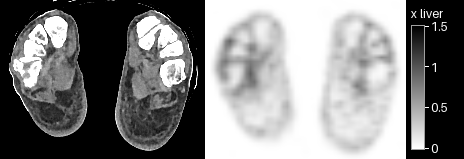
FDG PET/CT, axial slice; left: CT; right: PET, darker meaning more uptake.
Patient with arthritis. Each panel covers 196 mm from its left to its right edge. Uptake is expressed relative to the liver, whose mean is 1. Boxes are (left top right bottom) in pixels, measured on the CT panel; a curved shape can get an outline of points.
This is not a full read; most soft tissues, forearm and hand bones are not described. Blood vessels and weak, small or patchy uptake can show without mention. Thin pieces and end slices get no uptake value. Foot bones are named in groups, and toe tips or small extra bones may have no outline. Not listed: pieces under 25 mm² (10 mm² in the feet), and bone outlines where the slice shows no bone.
The slice passes through the ankles or feet.
Left tarsal and metatarsal bones (137 16 185 84): mean uptake 0.2 times the liver's. Right tarsal and metatarsal bones, (14 16 67 88), mean uptake 0.2 times the liver's.